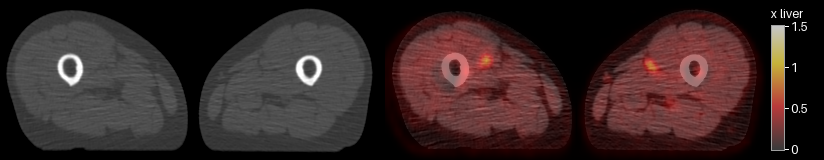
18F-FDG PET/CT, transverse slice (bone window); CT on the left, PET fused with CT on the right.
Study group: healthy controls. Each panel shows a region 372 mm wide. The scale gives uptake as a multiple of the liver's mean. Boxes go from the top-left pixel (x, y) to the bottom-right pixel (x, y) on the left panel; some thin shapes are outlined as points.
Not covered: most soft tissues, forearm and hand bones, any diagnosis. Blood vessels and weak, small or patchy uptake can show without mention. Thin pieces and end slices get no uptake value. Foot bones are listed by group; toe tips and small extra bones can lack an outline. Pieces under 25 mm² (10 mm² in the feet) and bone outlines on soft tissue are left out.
Thighs.
[{"structure": "left femur", "location": "(295, 54) to (322, 86)", "uptake": "mean uptake 0.2 times the liver's"}, {"structure": "right femur", "location": "(56, 52) to (83, 86)", "uptake": "mean uptake 0.2 times the liver's"}]